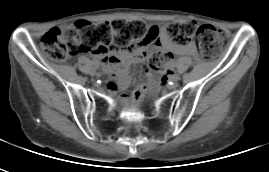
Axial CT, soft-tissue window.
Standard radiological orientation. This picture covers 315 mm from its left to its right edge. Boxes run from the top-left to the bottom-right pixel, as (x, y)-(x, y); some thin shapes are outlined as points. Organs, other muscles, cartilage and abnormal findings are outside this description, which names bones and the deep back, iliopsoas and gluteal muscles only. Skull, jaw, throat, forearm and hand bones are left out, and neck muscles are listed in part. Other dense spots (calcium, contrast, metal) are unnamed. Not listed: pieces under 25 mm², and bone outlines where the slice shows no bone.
Pelvic level.
| Structure | Location |
|---|---|
| left ilium | outline (243, 25) (249, 26) (254, 34) (244, 43) (234, 61) (203, 85) (191, 116) (181, 130) (173, 134) (171, 118) (178, 100) (177, 93) (189, 83) (206, 76) (220, 63) |
| right ilium | outline (19, 28) (27, 30) (37, 52) (50, 67) (67, 81) (86, 90) (91, 110) (91, 138) (84, 134) (74, 118) (64, 85) (34, 62) (13, 40) (13, 34) |
| sacrum | (88, 90)-(177, 153) |
| left deep back muscles | (142, 144)-(152, 151) |
| right deep back muscles | (103, 140)-(126, 153) |
| left gluteus maximus | outline (226, 101) (227, 110) (215, 125) (188, 142) (171, 145) (173, 140) (200, 117) |
| right gluteus maximus | outline (41, 106) (71, 122) (93, 146) (72, 139) (49, 125) (41, 116) |
| left gluteus medius | outline (249, 48) (253, 49) (254, 58) (244, 73) (224, 95) (196, 113) (201, 98) (241, 62) |
| right gluteus medius | outline (16, 51) (65, 96) (69, 105) (67, 112) (51, 106) (38, 95) (16, 57) |
| left gluteus minimus | (207, 59)-(237, 87) |
| left iliopsoas | (171, 53)-(224, 82) |
| right iliopsoas | (44, 54)-(94, 83) |